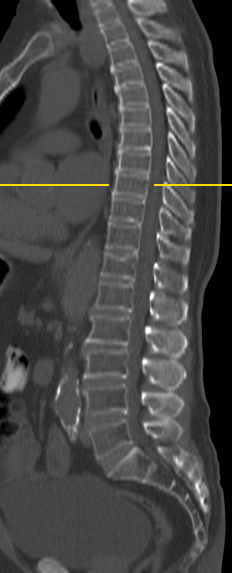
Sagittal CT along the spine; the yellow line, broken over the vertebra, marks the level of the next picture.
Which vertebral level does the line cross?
The slice is at T9.
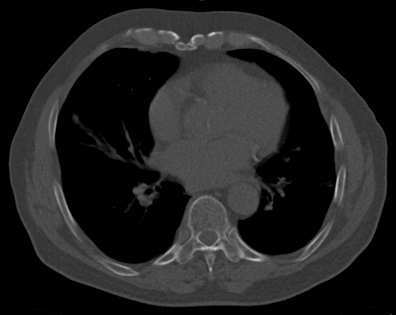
Transverse CT slice, bone window.
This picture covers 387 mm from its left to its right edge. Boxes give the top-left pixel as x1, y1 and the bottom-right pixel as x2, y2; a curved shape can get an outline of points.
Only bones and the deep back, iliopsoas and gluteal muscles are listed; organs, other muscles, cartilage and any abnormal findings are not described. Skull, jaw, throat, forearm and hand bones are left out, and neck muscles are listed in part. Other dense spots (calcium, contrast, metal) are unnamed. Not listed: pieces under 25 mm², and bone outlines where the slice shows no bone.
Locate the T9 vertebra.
At x1=177 y1=197 x2=239 y2=263.
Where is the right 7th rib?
Outline 56,183 61,187 68,211 75,221 76,234 81,240 72,233 63,216 54,191.
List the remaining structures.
Left 7th rib: x1=334 y1=166 x2=344 y2=205
Part of T8: x1=205 y1=254 x2=215 y2=271
Left deep back muscles: x1=216 y1=257 x2=264 y2=283
Left 8th rib: outline 328,224 330,224 329,231 312,253 304,259 294,260 303,253 306,246 312,243 314,238
Right 9th rib: x1=154 y1=237 x2=183 y2=264
Left 6th rib: x1=331 y1=118 x2=342 y2=149
Right 6th rib: x1=48 y1=104 x2=58 y2=146
Right deep back muscles: x1=148 y1=258 x2=204 y2=286
Right 8th rib: x1=102 y1=260 x2=138 y2=276
Left 5th rib: x1=277 y1=52 x2=319 y2=92
Left 9th rib: outline 232,228 246,246 262,255 264,259 251,260 243,257 229,237
Sternum: x1=175 y1=38 x2=196 y2=49